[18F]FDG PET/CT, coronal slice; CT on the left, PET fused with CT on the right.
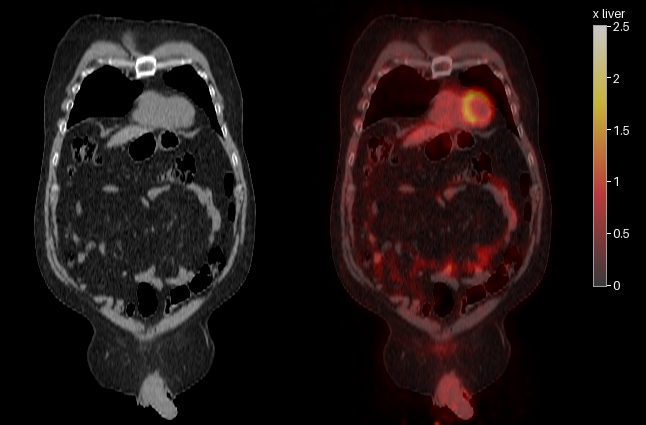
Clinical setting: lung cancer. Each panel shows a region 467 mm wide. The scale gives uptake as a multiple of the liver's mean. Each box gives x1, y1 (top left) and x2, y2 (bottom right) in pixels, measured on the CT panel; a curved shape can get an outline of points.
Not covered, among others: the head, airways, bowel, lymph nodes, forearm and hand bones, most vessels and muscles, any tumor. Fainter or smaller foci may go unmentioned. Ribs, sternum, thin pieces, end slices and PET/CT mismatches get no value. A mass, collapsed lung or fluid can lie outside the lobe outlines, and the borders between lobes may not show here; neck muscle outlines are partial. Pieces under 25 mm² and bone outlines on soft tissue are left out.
The plane lies in the front part of the trunk.
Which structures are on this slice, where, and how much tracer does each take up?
The liver is at x1=108 y1=125 x2=150 y2=146, mean uptake on this slice 0.7 times the whole liver's mean. Right middle lobe x1=68 y1=81 x2=140 y2=124: mean uptake 0.1 times the liver's. The left upper lobe is at outline 183,66 189,66 190,69 193,69 197,77 202,78 206,84 221,133 219,130 214,130 203,106 198,105 186,90 179,90 178,86 166,83 165,75 168,72 172,72 173,69 182,69, mean uptake 0.2 times the liver's. Right upper lobe: x1=84 y1=69 x2=137 y2=86. Stomach, x1=128 y1=131 x2=180 y2=161, mean uptake 0.3 times the liver's. The myocardium is at x1=165 y1=97 x2=194 y2=127. Left ventricle, x1=173 y1=103 x2=189 y2=124, mean uptake 0.8 times the liver's. Right ventricle, x1=133 y1=91 x2=172 y2=127, mean uptake 0.7 times the liver's. The sternum is at x1=136 y1=56 x2=156 y2=77. Right ribs: x1=81 y1=72 x2=90 y2=77 and x1=72 y1=84 x2=79 y2=93 and x1=67 y1=103 x2=72 y2=108 and x1=60 y1=122 x2=66 y2=133 and x1=53 y1=153 x2=57 y2=165. Left ribs: x1=209 y1=87 x2=213 y2=96 and x1=215 y1=106 x2=219 y2=115 and x1=222 y1=125 x2=226 y2=136 and x1=232 y1=153 x2=236 y2=161.